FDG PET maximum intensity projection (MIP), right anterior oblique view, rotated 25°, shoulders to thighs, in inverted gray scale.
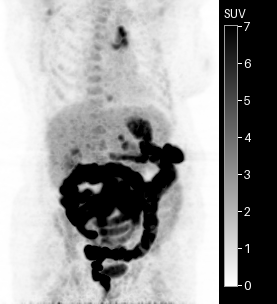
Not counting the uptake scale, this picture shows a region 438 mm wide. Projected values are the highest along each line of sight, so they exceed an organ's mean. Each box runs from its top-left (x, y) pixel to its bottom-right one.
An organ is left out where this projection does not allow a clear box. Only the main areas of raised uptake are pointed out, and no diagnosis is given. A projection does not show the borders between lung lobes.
Visible uptake, head to foot:
- Liver: (46, 97) to (160, 192); around SUV 2.4 as projected
- Left kidney: (114, 132) to (154, 184); peak above the display maximum of SUV 7
- Right kidney: (57, 143) to (95, 190); peak above the display maximum of SUV 7
- Bladder: (85, 245) to (139, 294); peak above the display maximum of SUV 7
A focus of increased uptake lies in the chest, left of the midline, at (109, 25) to (130, 49); peak above the display maximum of SUV 7. A focus of increased uptake lies over the left adrenal, at (118, 135) to (124, 141); SUV up to 6.3 here. A focus of increased uptake lies in the chest, left of the midline, at (106, 95) to (113, 102); SUV up to 3.9 here.
There is also increased uptake at (58, 140) to (184, 248) and (83, 243) to (106, 282) on this projection (highest among them: peak above the display maximum of SUV 7).